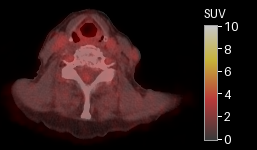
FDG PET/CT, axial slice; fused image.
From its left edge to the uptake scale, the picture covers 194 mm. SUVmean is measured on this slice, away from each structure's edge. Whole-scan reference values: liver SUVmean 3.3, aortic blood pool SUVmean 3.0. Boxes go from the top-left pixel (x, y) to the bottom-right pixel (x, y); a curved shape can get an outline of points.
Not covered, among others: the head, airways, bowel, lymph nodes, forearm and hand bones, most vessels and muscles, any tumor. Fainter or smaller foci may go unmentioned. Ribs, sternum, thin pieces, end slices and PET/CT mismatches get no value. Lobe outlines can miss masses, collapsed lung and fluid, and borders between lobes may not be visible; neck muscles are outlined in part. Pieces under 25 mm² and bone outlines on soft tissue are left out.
Level of the middle cervical spine.
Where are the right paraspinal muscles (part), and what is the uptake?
At (54, 88) to (77, 112); mean SUV 1.5.
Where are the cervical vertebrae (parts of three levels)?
At (78, 44) to (99, 53) and outline (77, 51) (88, 57) (100, 52) (103, 62) (112, 65) (103, 70) (78, 64) (73, 68) (75, 73) (70, 69) (64, 71) (65, 74) (73, 74) (74, 78) (63, 76) (62, 71) (66, 65) (64, 61) (72, 62) and outline (108, 69) (113, 71) (113, 75) (109, 80) (99, 80) (93, 85) (88, 93) (89, 117) (82, 117) (86, 102) (85, 93) (74, 74) (65, 73) (65, 71) (72, 71) (84, 84) (90, 85).
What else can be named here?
Left paraspinal muscles (part): (93, 93) to (114, 115); mean SUV 1.4